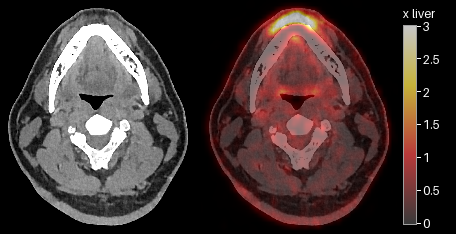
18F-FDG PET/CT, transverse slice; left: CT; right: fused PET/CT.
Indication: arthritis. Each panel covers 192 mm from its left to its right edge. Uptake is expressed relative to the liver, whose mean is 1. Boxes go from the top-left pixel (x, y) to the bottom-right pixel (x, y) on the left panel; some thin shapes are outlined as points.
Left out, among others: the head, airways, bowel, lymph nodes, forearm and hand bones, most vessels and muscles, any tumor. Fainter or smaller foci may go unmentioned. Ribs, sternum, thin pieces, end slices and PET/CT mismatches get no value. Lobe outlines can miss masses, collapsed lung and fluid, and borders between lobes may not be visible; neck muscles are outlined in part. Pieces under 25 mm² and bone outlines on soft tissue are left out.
Level of the upper cervical spine.
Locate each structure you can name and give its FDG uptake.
Cervical vertebrae (parts of two levels) at (88, 114) to (108, 135) and (124, 121) to (130, 129) and (112, 130) to (123, 133) and outline (112, 134) (125, 134) (125, 138) (111, 153) (108, 169) (103, 167) (102, 156) (97, 159) (97, 164) (89, 166) (89, 156) (77, 146) (78, 140) (83, 140) (89, 148) (100, 154) (111, 143) and (71, 134) to (85, 144).
A focus of increased uptake lies at the level of the upper neck, over 4 cm in front of the spine, near the midline, at (67, 10) to (122, 34); peak above 3 times the liver's mean, the top of the scale.